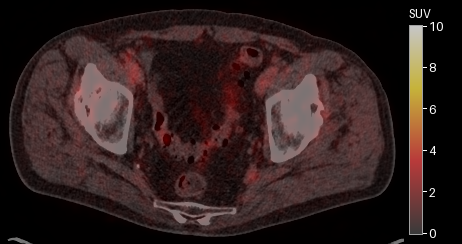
PET/CT with FDG, transverse slice; fused image.
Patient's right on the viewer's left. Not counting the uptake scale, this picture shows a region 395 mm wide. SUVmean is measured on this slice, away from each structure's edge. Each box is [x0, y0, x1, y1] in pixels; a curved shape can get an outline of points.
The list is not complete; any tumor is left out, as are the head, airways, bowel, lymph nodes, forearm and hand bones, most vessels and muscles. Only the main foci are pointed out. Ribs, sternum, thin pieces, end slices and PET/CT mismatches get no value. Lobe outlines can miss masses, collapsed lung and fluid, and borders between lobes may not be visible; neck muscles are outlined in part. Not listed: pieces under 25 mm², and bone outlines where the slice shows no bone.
Pelvis.
The left external iliac artery is at [265, 66, 278, 76]. Right external iliac artery at [127, 60, 136, 70]. Left external iliac vein, [254, 72, 269, 94], mean SUV 1.8. Right external iliac vein at [133, 68, 144, 82]. Left gluteus maximus, [244, 160, 373, 218], mean SUV 0.6. Right gluteus maximus, outline 27,128 32,129 36,138 56,154 79,160 133,186 149,200 152,208 139,211 93,191 40,175 28,159 23,141, mean SUV 0.6. The left gluteus medius is at [308, 85, 376, 167], mean SUV 0.8. Right gluteus medius [25, 69, 69, 151]: mean SUV 0.7. Left gluteus minimus outline 341,82 349,85 343,124 326,148 305,158 305,152 327,121: mean SUV 0.8. Right gluteus minimus outline 56,66 64,69 62,98 92,142 74,138 51,105 48,83: mean SUV 0.8. Left iliopsoas muscle, [273, 52, 333, 87], mean SUV 0.8. Right iliopsoas muscle, [73, 42, 130, 85], mean SUV 0.7. Left iliac bone and acetabulum, [266, 74, 322, 161], mean SUV 0.5. Right iliac bone and acetabulum [74, 64, 133, 153]: mean SUV 0.7. Sacrum, [154, 200, 236, 224], mean SUV 0.6.